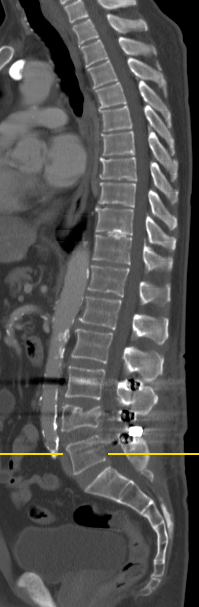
The yellow line on this side view shows where the following axial slice lies.
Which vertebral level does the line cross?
The slice is at L5.
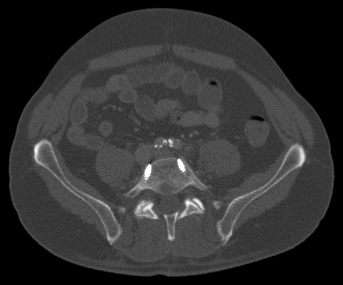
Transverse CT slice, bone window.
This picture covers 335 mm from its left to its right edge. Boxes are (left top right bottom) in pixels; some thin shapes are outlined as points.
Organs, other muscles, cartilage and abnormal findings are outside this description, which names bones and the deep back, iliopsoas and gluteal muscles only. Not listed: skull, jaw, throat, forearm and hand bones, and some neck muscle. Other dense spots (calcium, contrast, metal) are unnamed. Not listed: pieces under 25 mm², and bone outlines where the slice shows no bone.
Labeled structures:
L5 vertebra: (126 158 205 197) and (165 213 178 240) and (180 201 201 217) and (139 204 156 218)
Left ilium: outline 294,142 304,147 304,163 269,191 246,204 233,224 232,235 222,245 216,226 229,202 269,181
Right ilium: outline 42,138 50,141 65,177 77,189 101,199 112,210 122,229 112,245 106,238 99,215 34,160 34,144
Sacrum: (213 201 219 208) and (119 207 125 212)
Left deep back muscles: (179 221 215 255)
Right deep back muscles: (125 221 165 258)
Left gluteus medius: outline 290,173 296,173 296,180 289,195 269,211 239,225 243,210
Right gluteus medius: outline 40,170 90,207 101,222 101,229 97,231 56,200 43,183
Left psoas: (199 141 238 174)
Left iliacus: outline 280,152 282,152 281,160 272,174 245,191 233,191 234,187 246,179 262,172
Right psoas: (97 147 133 184)
Right iliacus: (65 167 96 194)